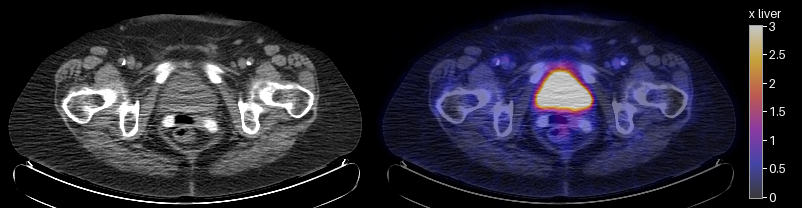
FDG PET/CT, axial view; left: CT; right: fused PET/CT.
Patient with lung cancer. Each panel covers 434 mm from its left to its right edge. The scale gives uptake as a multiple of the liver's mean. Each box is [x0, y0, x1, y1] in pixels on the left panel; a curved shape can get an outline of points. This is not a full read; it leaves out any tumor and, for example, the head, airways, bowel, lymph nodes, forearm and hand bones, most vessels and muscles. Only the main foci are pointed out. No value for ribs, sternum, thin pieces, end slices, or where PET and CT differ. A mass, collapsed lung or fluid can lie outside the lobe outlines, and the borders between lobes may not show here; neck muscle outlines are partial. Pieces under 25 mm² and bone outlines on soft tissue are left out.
The slice passes through the pelvis.
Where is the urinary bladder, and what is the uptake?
At [164, 65, 216, 111]; peak above 3 times the liver's mean, the top of the scale.
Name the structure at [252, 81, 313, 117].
Left femur, mean uptake 0.3 times the liver's.
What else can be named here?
Left femoral vein: [238, 59, 246, 68]
Right gluteus maximus: [75, 130, 173, 175]; mean uptake 0.2 times the liver's
Left iliopsoas: [257, 62, 282, 79]; mean uptake 0.4 times the liver's
Right femur: [63, 86, 119, 123]; mean uptake 0.3 times the liver's
Left femoral artery: [246, 57, 253, 64]
Right femoral vein: [127, 58, 134, 68]
Left gluteus maximus: [212, 124, 305, 175]; mean uptake 0.3 times the liver's
Right iliopsoas: [95, 64, 118, 83]; mean uptake 0.4 times the liver's
Left superior pubic ramus: [206, 65, 220, 82]
Right femoral artery: [118, 57, 125, 64]
Right ischium: [119, 102, 138, 137]; mean uptake 0.5 times the liver's
Left ischium: [238, 100, 261, 133]; mean uptake 0.4 times the liver's
Right superior pubic ramus: [156, 62, 171, 83]